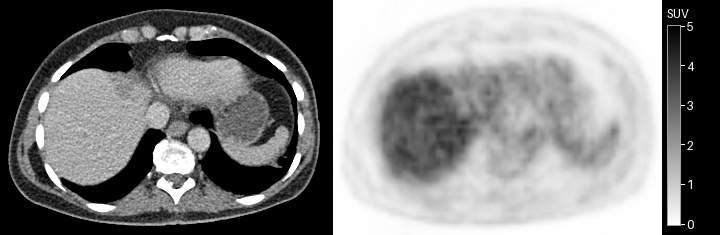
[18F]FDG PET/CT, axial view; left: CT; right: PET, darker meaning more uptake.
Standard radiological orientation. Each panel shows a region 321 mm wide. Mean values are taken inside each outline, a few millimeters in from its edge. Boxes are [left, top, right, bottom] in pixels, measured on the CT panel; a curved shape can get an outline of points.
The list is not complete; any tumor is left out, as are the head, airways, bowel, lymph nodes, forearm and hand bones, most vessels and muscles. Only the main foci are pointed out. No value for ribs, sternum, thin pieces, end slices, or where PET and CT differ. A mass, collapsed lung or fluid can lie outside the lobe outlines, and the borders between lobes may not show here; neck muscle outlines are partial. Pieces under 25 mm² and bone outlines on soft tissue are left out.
Level of the lung bases and upper abdomen.
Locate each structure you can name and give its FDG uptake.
On this slice:
- Liver: [43, 69, 147, 183]; SUVmean 3.2
- Left lower lobe: outline 296,124 295,152 289,168 260,191 247,194 230,191 203,171 200,161 210,151 211,133 222,151 237,165 246,169 279,169 277,159 290,146 and [279, 76, 296, 120] and [193, 113, 212, 126]; SUVmean 0.8
- Right lower lobe: outline 148,130 158,130 164,135 153,147 149,171 126,194 109,202 91,202 62,182 64,179 82,187 106,183 127,168; SUVmean 1.0
- Right middle lobe: [63, 42, 130, 75]; SUVmean 0.5
- Left upper lobe: outline 208,39 229,39 246,47 270,62 283,73 283,77 262,74 235,55 196,54 188,49 190,42; SUVmean 0.3
- Spleen: [223, 127, 287, 163]; SUVmean 2.1
- Stomach: [217, 92, 267, 145]; SUVmean 1.6
- Myocardium: [191, 58, 246, 108]; SUVmean 1.8
- Left ventricle: [219, 64, 236, 85]
- Right ventricle: [151, 56, 215, 97]; SUVmean 1.9
- Aorta: [187, 127, 210, 152]; SUVmean 2.2
- Inferior vena cava: [143, 102, 169, 128]; SUVmean 2.5
- Left deep back muscles: [182, 190, 229, 211]; SUVmean 0.9
- Right deep back muscles: [125, 190, 172, 211]; SUVmean 0.9
- Vertebrae (parts of two levels): [154, 141, 193, 172] and [159, 179, 167, 183] and [157, 183, 193, 202]
- Right ribs: [51, 62, 70, 81] and [39, 93, 47, 112] and [37, 126, 42, 148] and [46, 166, 65, 191] and [90, 204, 113, 211]
- Left ribs: [268, 56, 286, 71] and [293, 82, 303, 100] and [297, 115, 303, 134] and [284, 155, 299, 180] and [236, 195, 263, 203]